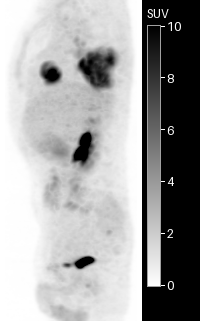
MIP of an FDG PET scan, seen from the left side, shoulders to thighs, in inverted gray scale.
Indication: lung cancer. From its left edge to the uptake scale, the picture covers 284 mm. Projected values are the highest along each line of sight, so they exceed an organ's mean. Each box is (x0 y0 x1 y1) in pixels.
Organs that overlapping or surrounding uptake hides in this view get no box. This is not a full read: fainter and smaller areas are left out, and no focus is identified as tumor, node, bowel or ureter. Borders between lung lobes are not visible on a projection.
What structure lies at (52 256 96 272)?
Urinary bladder, peak above SUV 10, the top of the scale.
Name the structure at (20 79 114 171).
Liver, projected value about SUV 2.4.
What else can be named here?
Kidney region: (65 107 106 180); peak above SUV 10, the top of the scale
A focus of increased uptake lies at the level of the chest, at (39 60 63 86); peak above SUV 10, the top of the scale. An area of increased uptake lies at the level of the chest, covering (71 43 119 92); peak above SUV 10, the top of the scale. Focal uptake at the level of the chest, at (72 34 80 47): peak SUV 3.9 in this picture.